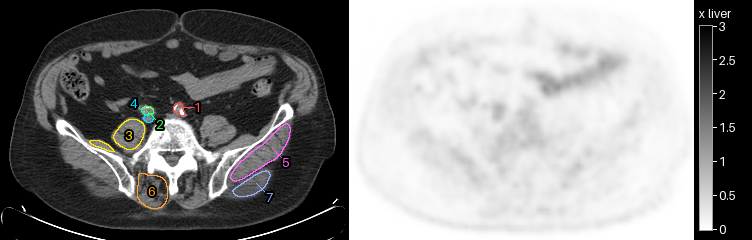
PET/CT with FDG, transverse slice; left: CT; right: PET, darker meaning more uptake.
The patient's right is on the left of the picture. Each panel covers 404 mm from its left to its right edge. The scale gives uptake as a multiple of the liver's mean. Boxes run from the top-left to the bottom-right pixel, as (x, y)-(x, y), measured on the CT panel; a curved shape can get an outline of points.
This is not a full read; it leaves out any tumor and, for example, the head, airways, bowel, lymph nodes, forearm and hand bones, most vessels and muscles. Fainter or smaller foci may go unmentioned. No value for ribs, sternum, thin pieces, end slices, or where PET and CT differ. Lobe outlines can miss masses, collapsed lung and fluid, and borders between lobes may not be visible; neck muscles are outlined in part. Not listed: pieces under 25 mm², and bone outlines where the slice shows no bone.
Pelvic level.
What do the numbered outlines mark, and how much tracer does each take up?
1: left iliac artery
2: right iliac artery
3: right psoas and iliacus, mean uptake 0.3 times the liver's
4: right iliac vein
5: left gluteus medius, mean uptake 0.3 times the liver's
6: right deep back muscles, mean uptake 0.3 times the liver's
7: left gluteus maximus, mean uptake 0.2 times the liver's
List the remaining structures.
Left iliac vein: (167, 113)-(178, 118)
Left deep back muscles: (180, 177)-(205, 207); mean uptake 0.2 times the liver's
Right gluteus maximus: (82, 180)-(114, 196)
Right gluteus medius: (58, 138)-(115, 184); mean uptake 0.3 times the liver's
Left psoas: (200, 116)-(232, 143); mean uptake 0.3 times the liver's
Left iliacus: (225, 135)-(255, 149)
Left ilium: outline (285, 104) (291, 109) (291, 117) (232, 166) (225, 179) (226, 187) (211, 198) (209, 183) (224, 155) (259, 140) (269, 130) (279, 109); mean uptake 0.4 times the liver's
Right ilium: outline (59, 120) (67, 123) (90, 145) (121, 160) (134, 182) (131, 196) (119, 189) (117, 176) (102, 158) (57, 129); mean uptake 0.5 times the liver's
Sacrum: (207, 154)-(218, 162)
Vertebra: outline (169, 120) (183, 123) (197, 144) (209, 153) (206, 158) (190, 156) (192, 169) (184, 170) (176, 178) (177, 189) (174, 193) (170, 193) (170, 179) (163, 170) (157, 167) (151, 170) (152, 163) (149, 160) (134, 159) (134, 155) (145, 146) (154, 130); mean uptake 0.6 times the liver's